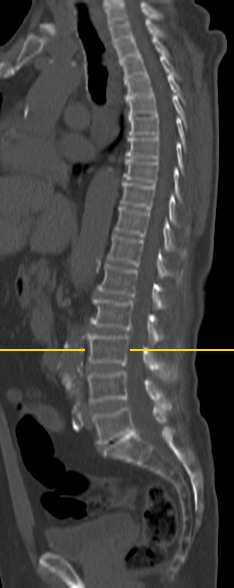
Sagittal CT along the spine; the yellow line, broken over the vertebra, marks the level of the next picture.
The line runs through the body of L3.
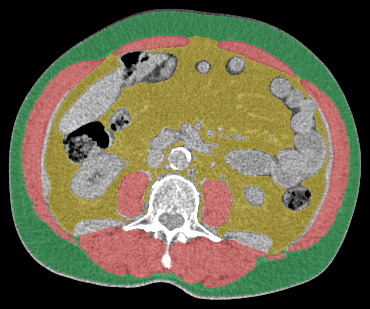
CT, axial slice, soft-tissue window, with three tissues tinted.
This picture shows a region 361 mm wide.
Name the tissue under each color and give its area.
Yellow: visceral fat, 231 cm²
Red: skeletal muscle, 164 cm²
Green: subcutaneous fat, 168 cm²